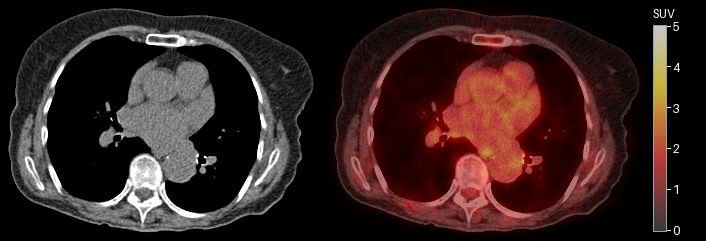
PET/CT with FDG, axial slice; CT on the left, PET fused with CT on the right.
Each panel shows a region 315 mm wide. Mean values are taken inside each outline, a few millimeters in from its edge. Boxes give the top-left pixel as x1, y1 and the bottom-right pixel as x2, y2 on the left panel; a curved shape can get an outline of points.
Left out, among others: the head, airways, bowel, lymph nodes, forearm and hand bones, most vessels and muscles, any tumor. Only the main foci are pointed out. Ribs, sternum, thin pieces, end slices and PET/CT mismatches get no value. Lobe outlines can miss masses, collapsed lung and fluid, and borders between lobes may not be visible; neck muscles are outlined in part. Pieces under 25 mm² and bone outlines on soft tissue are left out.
The slice passes through the chest.
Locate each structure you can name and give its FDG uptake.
Left lower lobe, x1=166 y1=145 x2=253 y2=211, SUVmean 0.7. Right lower lobe x1=47 y1=132 x2=148 y2=201: SUVmean 0.6. Right middle lobe x1=47 y1=59 x2=128 y2=136: SUVmean 0.6. Left upper lobe, x1=180 y1=46 x2=260 y2=161, SUVmean 0.6. The right upper lobe is at x1=74 y1=37 x2=162 y2=79, SUVmean 0.4. Left atrium x1=135 y1=105 x2=190 y2=142: SUVmean 1.9. The right atrium is at x1=128 y1=66 x2=145 y2=94. The aorta is at x1=163 y1=152 x2=196 y2=182 and x1=143 y1=71 x2=174 y2=101, SUVmean 2.1. Main pulmonary artery x1=177 y1=63 x2=203 y2=94: SUVmean 1.8. The left deep back muscles are at x1=148 y1=208 x2=182 y2=225, SUVmean 1.0. Right deep back muscles x1=112 y1=205 x2=137 y2=221: SUVmean 0.9. Left scapula at x1=256 y1=149 x2=279 y2=184. The right scapula is at x1=25 y1=157 x2=42 y2=188. Sternum: x1=145 y1=34 x2=180 y2=46. Vertebrae (parts of two levels) at x1=131 y1=156 x2=160 y2=188 and x1=128 y1=192 x2=137 y2=199 and x1=144 y1=192 x2=160 y2=202 and x1=128 y1=200 x2=160 y2=219. The right ribs are at x1=51 y1=66 x2=62 y2=87 and x1=44 y1=99 x2=51 y2=113 and x1=41 y1=128 x2=46 y2=145 and x1=49 y1=166 x2=60 y2=191 and x1=103 y1=181 x2=130 y2=205. Left ribs: x1=252 y1=79 x2=262 y2=102 and x1=260 y1=114 x2=265 y2=128 and x1=257 y1=142 x2=262 y2=161 and x1=235 y1=177 x2=250 y2=202 and x1=160 y1=185 x2=199 y2=216.